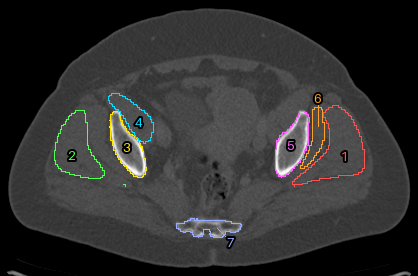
Axial CT, bone window.
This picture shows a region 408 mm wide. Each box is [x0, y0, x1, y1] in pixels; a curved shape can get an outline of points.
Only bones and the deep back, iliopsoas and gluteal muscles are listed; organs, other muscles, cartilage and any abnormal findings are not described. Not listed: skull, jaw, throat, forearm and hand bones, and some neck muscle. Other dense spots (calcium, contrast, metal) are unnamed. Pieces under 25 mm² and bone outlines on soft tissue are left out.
The slice passes through the pelvis.
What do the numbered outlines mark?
1: left gluteus medius
2: right gluteus medius
3: right ilium
4: right iliopsoas
5: left ilium and acetabulum
6: left gluteus minimus
7: sacrum
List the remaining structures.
Left gluteus maximus: [245, 175, 365, 237]
Right gluteus maximus: [49, 173, 174, 237]
Right gluteus minimus: outline 95,107 104,112 105,140 125,172 109,166 92,148 88,130
Left iliopsoas: [266, 89, 310, 137]